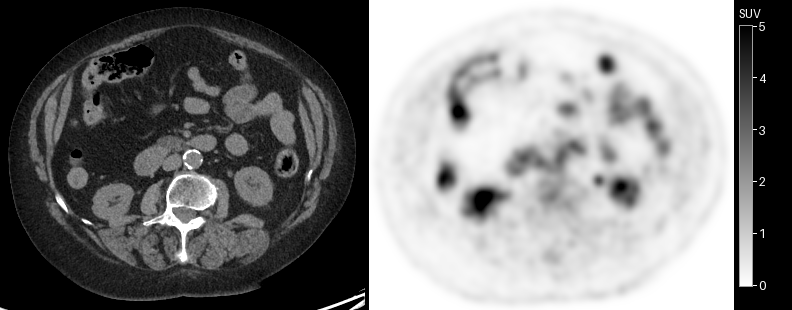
18F-FDG PET/CT, transverse slice; CT on the left, PET in inverted gray scale on the right.
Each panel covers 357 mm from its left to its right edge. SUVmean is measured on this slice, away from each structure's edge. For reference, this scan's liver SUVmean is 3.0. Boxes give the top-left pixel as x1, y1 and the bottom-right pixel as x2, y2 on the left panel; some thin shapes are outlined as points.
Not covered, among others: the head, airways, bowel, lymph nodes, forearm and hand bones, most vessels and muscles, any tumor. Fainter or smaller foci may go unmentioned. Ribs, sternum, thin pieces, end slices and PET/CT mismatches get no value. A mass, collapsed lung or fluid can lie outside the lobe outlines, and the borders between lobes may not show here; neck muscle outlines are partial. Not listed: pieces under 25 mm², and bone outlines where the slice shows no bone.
Abdominal level.
| Structure | Location | Uptake |
|---|---|---|
| left kidney | x1=234 y1=166 x2=273 y2=206 | SUVmean about 2.9, similar to the liver |
| right kidney | x1=93 y1=183 x2=133 y2=218 | SUVmean about 3.9, above the liver |
| liver | x1=69 y1=119 x2=78 y2=126 | - |
| pancreas | x1=157 y1=135 x2=179 y2=148 | - |
| aorta | x1=183 y1=150 x2=202 y2=168 | SUVmean about 2.7, similar to the liver |
| inferior vena cava | x1=162 y1=155 x2=181 y2=171 | SUVmean about 2.7, similar to the liver |
| left deep back muscles | x1=190 y1=228 x2=263 y2=267 | SUVmean about 0.7 |
| right deep back muscles | x1=105 y1=229 x2=177 y2=268 | SUVmean about 0.6 |
| left psoas | x1=217 y1=188 x2=226 y2=216 | - |
| right psoas | x1=141 y1=184 x2=159 y2=213 | SUVmean about 0.8 |
| vertebra | outline 182,175 201,176 214,188 214,200 204,209 186,206 170,209 182,224 197,218 202,220 198,227 186,232 185,258 182,260 182,235 176,226 158,222 144,224 165,212 168,188 175,178 | SUVmean about 1.8 |
| right rib | x1=56 y1=196 x2=67 y2=211 | - |
Increased uptake in or close to the left kidney lies at x1=247 y1=183 x2=256 y2=190; peak over SUV 5, where the scale ends. Increased uptake in or close to the right kidney lies at x1=105 y1=191 x2=124 y2=211; peak over SUV 5, where the scale ends.
There is also increased uptake at x1=84 y1=104 x2=94 y2=117 and x1=72 y1=173 x2=78 y2=182 (brightest of these: peak over SUV 5, where the scale ends), outside the named organs.